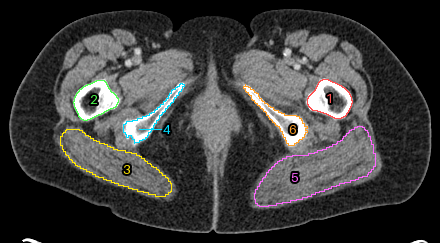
CT, axial slice, soft-tissue window.
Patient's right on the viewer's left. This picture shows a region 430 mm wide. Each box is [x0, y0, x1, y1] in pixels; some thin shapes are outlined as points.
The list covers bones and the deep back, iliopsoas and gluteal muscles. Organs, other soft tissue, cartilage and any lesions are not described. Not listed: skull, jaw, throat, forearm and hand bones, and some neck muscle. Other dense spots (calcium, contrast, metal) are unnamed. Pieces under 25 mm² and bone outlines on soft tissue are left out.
The slice passes through the pelvis.
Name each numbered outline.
1: left femur
2: right femur
3: right gluteus maximus
4: right inferior pubic (ischiopubic) ramus and ischium
5: left gluteus maximus
6: left inferior pubic (ischiopubic) ramus and ischium